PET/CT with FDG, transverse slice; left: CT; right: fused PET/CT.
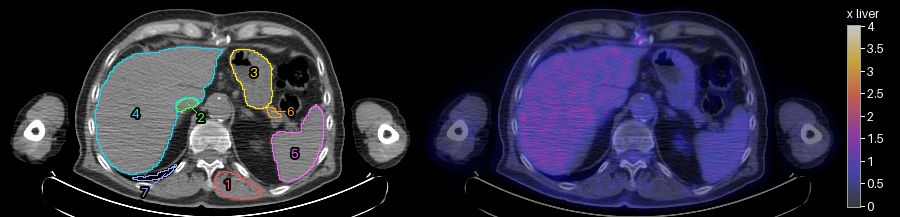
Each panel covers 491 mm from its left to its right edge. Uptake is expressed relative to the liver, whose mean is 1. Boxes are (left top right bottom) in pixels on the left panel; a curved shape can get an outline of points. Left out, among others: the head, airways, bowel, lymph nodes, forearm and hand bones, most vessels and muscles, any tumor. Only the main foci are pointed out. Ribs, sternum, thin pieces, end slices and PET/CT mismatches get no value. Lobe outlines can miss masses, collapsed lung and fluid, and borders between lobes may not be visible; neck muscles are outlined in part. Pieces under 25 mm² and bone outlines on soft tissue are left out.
Level of the lung bases and upper abdomen.
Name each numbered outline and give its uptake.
1: left deep back muscles, mean uptake 0.4 times the liver's
2: inferior vena cava
3: stomach, mean uptake 0.6 times the liver's
4: liver, mean uptake on this slice 1.1 times the whole liver's mean
5: spleen, mean uptake 0.8 times the liver's
6: pancreas
7: right lower lobe
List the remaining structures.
Right adrenal gland: (176 113 182 125)
Aorta: (208 98 231 120); mean uptake 0.8 times the liver's
Right deep back muscles: (157 172 203 195); mean uptake 0.4 times the liver's
Left humerus: (378 124 397 143); mean uptake 0.2 times the liver's
Right humerus: (24 120 44 140); mean uptake 0.2 times the liver's
Vertebra: (190 122 230 152) and outline 199,160 208,164 219,160 223,166 216,167 213,170 209,177 209,182 206,170 203,167 197,166
Right ribs: (106 51 116 65) and (92 86 98 99) and (89 119 93 133) and (97 155 108 169) and (174 161 185 172) and (135 182 151 189)
Left ribs: (317 58 323 74) and (324 92 329 103) and (327 116 332 128) and (319 148 327 162) and (234 163 248 176) and (270 186 289 193)